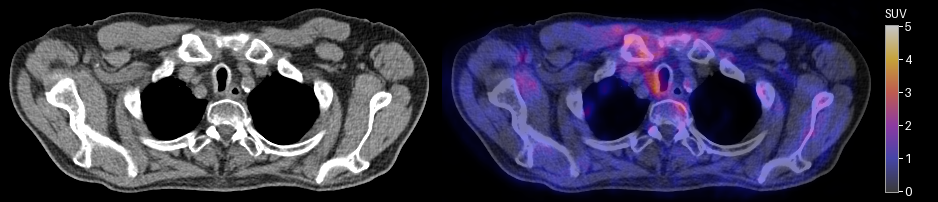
PET/CT with FDG, axial slice; CT on the left, PET fused with CT on the right.
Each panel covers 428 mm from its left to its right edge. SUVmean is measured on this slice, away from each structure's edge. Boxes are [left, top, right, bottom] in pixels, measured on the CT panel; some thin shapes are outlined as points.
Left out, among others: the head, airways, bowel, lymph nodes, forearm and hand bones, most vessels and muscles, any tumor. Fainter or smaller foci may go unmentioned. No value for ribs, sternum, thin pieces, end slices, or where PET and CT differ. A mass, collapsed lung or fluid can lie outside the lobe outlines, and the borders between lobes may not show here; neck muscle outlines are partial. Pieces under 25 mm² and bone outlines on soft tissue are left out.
The slice passes through the thoracic inlet.
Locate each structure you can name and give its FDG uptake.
On this slice:
Upper lobe of the left lung: [248, 75, 316, 143]; mean SUV 0.1
Upper lobe of the right lung: [142, 78, 205, 138]; mean SUV 0.2
Left paraspinal muscles: [228, 147, 256, 171]; mean SUV 0.8
Right paraspinal muscles: [186, 145, 219, 171]; mean SUV 0.5
Left clavicle: [244, 38, 274, 63]; mean SUV 1.0
Right clavicle: [174, 34, 211, 61]; mean SUV 2.1
Right humerus: [49, 74, 66, 87]
Left scapula: outline 381,91 390,94 391,98 375,112 370,132 360,149 360,156 367,166 356,172 342,166 333,167 319,181 317,177 324,163 349,154 359,144 368,129 370,100; mean SUV 1.1
Right scapula: outline 66,79 74,82 85,106 86,122 107,138 112,136 123,151 124,159 132,165 131,174 110,147 97,146 92,151 89,166 75,162 81,141 70,127 70,115 64,108 47,100 47,93; mean SUV 0.6
Sternum: [215, 34, 250, 50]
Vertebrae (parts of two levels): [208, 99, 245, 126] and [189, 127, 218, 151] and [233, 127, 261, 155]; mean SUV 1.2
Right ribs: [153, 53, 176, 81] and [125, 93, 141, 118] and [143, 133, 194, 149]
Left ribs: [277, 57, 301, 81] and [314, 82, 332, 109] and outline 248,120 257,134 277,145 301,144 322,134 312,148 298,154 266,152 248,132
A focus of increased uptake lies in the lower neck or upper chest, near the midline, at [211, 81, 214, 91]; SUV up to 3.4 here.